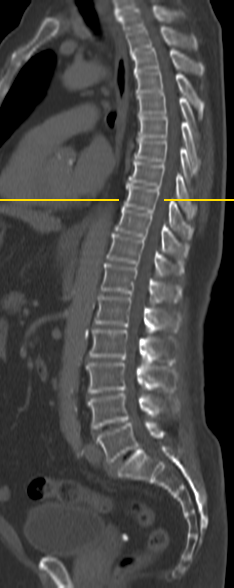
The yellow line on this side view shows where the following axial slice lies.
The line runs through the body of T9.
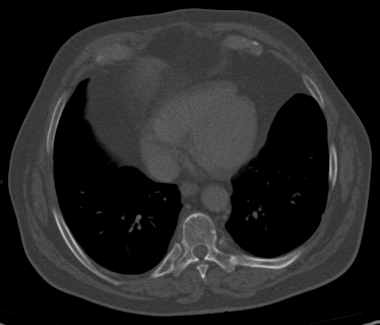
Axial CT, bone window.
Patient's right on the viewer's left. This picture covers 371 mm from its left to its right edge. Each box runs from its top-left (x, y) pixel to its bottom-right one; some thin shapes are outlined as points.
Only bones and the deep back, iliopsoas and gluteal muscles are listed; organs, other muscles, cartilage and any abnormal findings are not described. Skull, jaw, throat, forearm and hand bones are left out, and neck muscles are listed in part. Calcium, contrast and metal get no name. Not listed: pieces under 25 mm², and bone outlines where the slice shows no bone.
Part of T8: (197, 265) to (206, 278). T9 vertebra at (173, 212) to (234, 275). The left 7th rib is at (301, 74) to (323, 105). The left 8th rib is at (329, 143) to (336, 184). Left 9th rib at (230, 248) to (302, 268). Right 7th rib: outline (64, 92) (66, 92) (65, 102) (55, 125) (52, 145) (47, 150) (47, 134) (53, 111). Right 8th rib at outline (52, 208) (59, 212) (86, 261) (117, 284) (90, 270) (78, 259) (56, 224). Right 9th rib: outline (176, 244) (180, 245) (181, 253) (170, 270) (163, 275) (150, 278) (150, 274) (164, 261). Left deep back muscles: (207, 266) to (260, 288). The right deep back muscles are at (150, 269) to (199, 293).